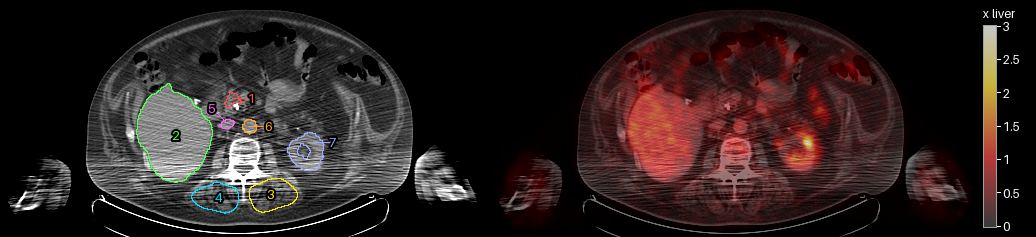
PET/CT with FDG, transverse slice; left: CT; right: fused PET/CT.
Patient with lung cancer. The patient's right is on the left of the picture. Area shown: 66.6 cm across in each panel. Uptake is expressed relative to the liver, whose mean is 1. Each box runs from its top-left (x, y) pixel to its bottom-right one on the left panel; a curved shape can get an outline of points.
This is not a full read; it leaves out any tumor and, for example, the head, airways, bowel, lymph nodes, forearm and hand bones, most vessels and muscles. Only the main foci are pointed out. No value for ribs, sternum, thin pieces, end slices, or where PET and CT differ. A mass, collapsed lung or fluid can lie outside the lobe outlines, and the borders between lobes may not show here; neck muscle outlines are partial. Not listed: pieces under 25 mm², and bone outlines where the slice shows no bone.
Abdomen.
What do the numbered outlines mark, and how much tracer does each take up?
1: pancreas
2: liver, here 1.0 times the whole liver's mean
3: left deep back muscles, mean uptake 0.3 times the liver's
4: right deep back muscles, mean uptake 0.2 times the liver's
5: inferior vena cava
6: aorta, mean uptake 0.9 times the liver's
7: left kidney, mean uptake 1.3 times the liver's
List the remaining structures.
Left psoas: (264, 145) to (274, 168)
Right psoas: (213, 148) to (223, 168)
Vertebra: outline (241, 138) (257, 142) (259, 155) (256, 167) (267, 175) (247, 178) (243, 192) (239, 178) (216, 176) (229, 167) (231, 144); mean uptake 0.8 times the liver's
Right rib: (128, 137) to (132, 140)
On PET there is increased uptake at (313, 138) to (319, 146), in or next to the left kidney (peak above 3 times the liver's mean, the top of the scale).